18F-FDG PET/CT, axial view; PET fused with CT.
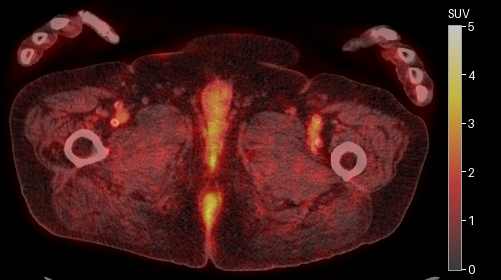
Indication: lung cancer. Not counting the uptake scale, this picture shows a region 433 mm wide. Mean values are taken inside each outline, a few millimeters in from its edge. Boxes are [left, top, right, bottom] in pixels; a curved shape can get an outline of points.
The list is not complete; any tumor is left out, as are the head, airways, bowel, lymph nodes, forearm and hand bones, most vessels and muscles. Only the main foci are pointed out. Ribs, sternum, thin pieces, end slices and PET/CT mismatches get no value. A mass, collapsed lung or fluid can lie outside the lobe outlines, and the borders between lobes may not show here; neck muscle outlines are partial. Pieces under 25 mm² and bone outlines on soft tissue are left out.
Level of the upper thighs, below the pelvic bones.
| Structure | Location | Uptake |
|---|---|---|
| left gluteus maximus | [257, 195, 362, 250] | SUVmean 0.7 |
| right gluteus maximus | [58, 181, 159, 244] | SUVmean 0.8 |
| left femur | [331, 141, 366, 180] | SUVmean 0.9 |
| right femur | [64, 129, 108, 167] | SUVmean 0.9 |